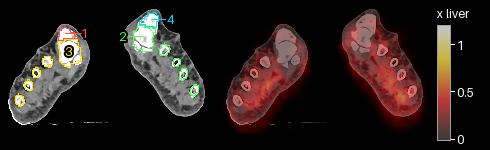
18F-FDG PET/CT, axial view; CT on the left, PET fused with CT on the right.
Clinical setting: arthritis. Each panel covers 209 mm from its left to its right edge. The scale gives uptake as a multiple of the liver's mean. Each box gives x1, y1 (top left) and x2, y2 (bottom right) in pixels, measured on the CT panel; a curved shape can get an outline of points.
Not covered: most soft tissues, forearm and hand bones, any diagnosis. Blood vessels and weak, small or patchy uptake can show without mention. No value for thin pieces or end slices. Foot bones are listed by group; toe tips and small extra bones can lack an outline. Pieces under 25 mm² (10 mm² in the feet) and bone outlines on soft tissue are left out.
The slice passes through the ankles or feet.
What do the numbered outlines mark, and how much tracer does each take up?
1: right toe bones
2: left metatarsals, about 0.2 x liver
3: right metatarsals, about 0.1 x liver
4: left toe bones